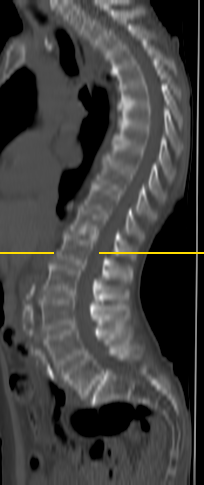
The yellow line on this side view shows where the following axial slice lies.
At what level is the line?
The line crosses the L1 vertebral body.
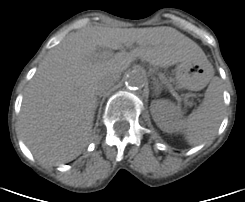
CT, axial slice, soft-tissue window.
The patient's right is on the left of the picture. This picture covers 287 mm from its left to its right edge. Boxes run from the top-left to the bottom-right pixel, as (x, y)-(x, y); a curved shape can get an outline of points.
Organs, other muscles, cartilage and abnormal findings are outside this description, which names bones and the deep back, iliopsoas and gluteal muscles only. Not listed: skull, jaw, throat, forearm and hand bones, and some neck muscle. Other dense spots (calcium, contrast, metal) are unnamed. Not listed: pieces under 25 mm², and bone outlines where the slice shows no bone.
| Structure | Location |
|---|---|
| part of T12 | (109, 137)-(133, 160) |
| L1 | (104, 92)-(147, 145) |
| left rib 7 | (208, 37)-(213, 42) |
| left rib 8 | (220, 68)-(225, 78) |
| left rib 9 | (224, 91)-(229, 104) |
| left rib 10 | (219, 119)-(226, 133) |
| left rib 11 | (187, 145)-(202, 155) |
| left rib 12 | (156, 144)-(166, 149) |
| right rib 7 | (47, 38)-(57, 47) |
| right rib 8 | (27, 68)-(34, 79) |
| right rib 9 | (15, 95)-(21, 112) |
| right rib 10 | (19, 142)-(32, 160) |
| right rib 11 | (58, 166)-(70, 170) |
| right rib 12 | (88, 143)-(94, 150) |
| left paraspinal muscles | (127, 144)-(178, 175) |
| right paraspinal muscles | (64, 147)-(114, 183) |